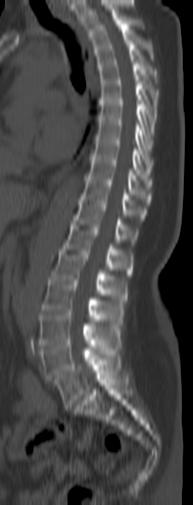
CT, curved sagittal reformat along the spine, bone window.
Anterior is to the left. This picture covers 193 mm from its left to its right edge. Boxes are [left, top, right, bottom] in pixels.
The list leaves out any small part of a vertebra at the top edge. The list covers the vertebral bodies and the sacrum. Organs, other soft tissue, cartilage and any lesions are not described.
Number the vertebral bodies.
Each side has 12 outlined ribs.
Levels are numbered from the top of the neck down, with 7 cervical, then 12 thoracic (whether or not they carry ribs), then lumbar. Counted this way, this spine has six lumbar vertebrae, the last being L6. Other ways of numbering can give other names.
The vertebral bodies shown are:
T1: [76, 5, 88, 16]
T2: [84, 18, 100, 30]
T3: [92, 34, 109, 49]
T4: [96, 50, 115, 65]
T5: [101, 70, 119, 84]
T6: [102, 85, 121, 99]
T7: [101, 100, 122, 119]
T8: [98, 125, 121, 139]
T9: [94, 145, 117, 159]
T10: [90, 164, 114, 179]
T11: [84, 185, 109, 204]
T12: [77, 205, 103, 226]
L1: [66, 229, 95, 251]
L2: [53, 253, 84, 279]
L3: [43, 285, 74, 309]
L4: [41, 315, 70, 341]
L5: [42, 345, 73, 374]
L6: [58, 375, 87, 405]
Sacrum and coccyx: [75, 385, 159, 494]